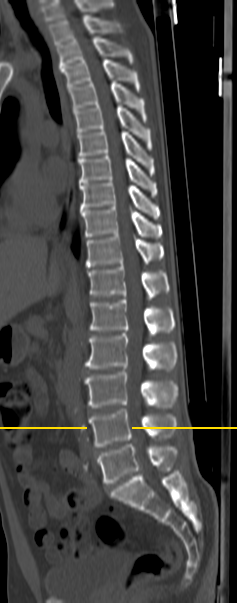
Sagittal CT along the spine; the yellow line, broken over the vertebra, marks the level of the next picture.
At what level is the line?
The slice is at L4.
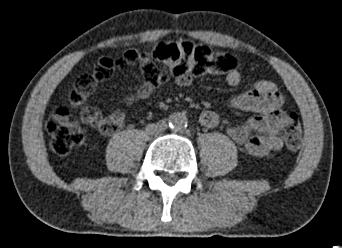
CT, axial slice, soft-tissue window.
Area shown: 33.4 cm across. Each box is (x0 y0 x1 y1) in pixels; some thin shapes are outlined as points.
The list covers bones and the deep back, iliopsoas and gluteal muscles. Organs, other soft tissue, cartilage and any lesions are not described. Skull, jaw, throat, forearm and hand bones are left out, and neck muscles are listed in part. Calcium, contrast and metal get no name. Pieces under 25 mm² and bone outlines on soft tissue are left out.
| Structure | Location |
|---|---|
| L4 | (135 135 196 220) |
| left paraspinal muscles | (174 187 248 231) |
| right paraspinal muscles | (85 187 161 227) |
| left psoas muscle | (199 133 235 174) |
| right psoas muscle | (106 128 145 170) |